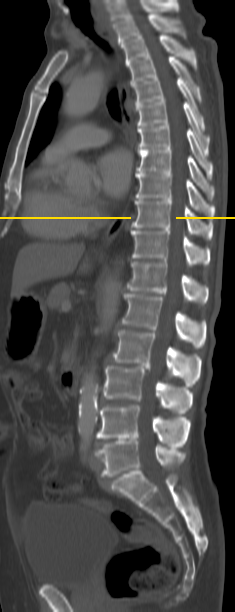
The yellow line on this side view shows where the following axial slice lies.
Level: T10.
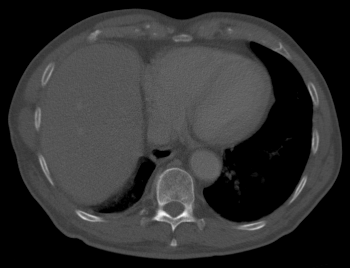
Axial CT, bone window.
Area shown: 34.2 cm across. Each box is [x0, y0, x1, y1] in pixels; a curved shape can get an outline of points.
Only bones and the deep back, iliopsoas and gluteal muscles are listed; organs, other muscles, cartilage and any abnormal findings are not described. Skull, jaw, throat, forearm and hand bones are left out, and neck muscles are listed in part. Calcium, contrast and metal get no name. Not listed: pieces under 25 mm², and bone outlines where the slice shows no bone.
On this slice:
- Part of T9: [171, 239, 176, 246]
- T10 vertebra: [141, 168, 205, 229]
- Left 6th rib: [275, 45, 290, 58]
- Left 7th rib: [308, 82, 317, 104]
- Left 8th rib: [312, 130, 317, 154]
- Left 9th rib: [288, 176, 305, 204]
- Left 10th rib: [234, 221, 263, 229]
- Right 7th rib: [41, 64, 53, 86]
- Right 8th rib: [35, 108, 40, 131]
- Right 9th rib: [40, 155, 53, 184]
- Right 10th rib: [77, 210, 105, 221]
- Sternum: [174, 34, 189, 40]
- Left deep back muscles: [178, 225, 233, 244]
- Right deep back muscles: [112, 221, 168, 243]